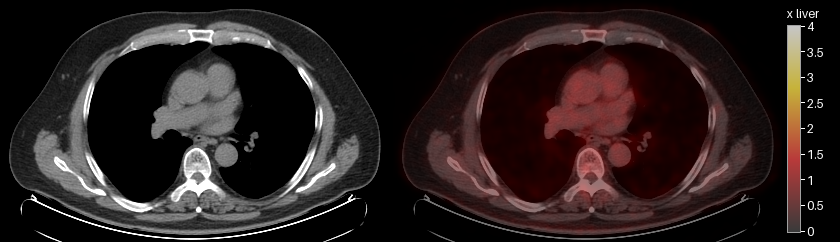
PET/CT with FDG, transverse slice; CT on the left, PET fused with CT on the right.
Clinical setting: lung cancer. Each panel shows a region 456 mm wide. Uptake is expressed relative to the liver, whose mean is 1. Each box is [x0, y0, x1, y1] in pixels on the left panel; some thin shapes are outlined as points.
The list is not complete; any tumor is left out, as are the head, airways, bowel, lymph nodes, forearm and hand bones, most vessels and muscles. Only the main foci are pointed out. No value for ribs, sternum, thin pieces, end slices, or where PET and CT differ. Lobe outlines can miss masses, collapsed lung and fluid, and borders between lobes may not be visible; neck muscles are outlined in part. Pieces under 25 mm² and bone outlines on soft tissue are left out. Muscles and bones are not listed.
The slice passes through the chest.
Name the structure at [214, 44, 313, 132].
Left upper lobe, mean uptake 0.2 times the liver's.
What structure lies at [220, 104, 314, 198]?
Left lower lobe, mean uptake 0.3 times the liver's.
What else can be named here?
Pulmonary artery: [158, 106, 203, 130]
Aorta: [175, 76, 205, 103] and [215, 143, 237, 167]; mean uptake 0.8 times the liver's
Right middle lobe: [89, 86, 159, 134]; mean uptake 0.3 times the liver's
Right upper lobe: [95, 42, 206, 98] and [88, 119, 108, 132]; mean uptake 0.2 times the liver's
Right lower lobe: [89, 129, 191, 201]; mean uptake 0.3 times the liver's
Main pulmonary artery: [207, 64, 231, 96]; mean uptake 0.9 times the liver's